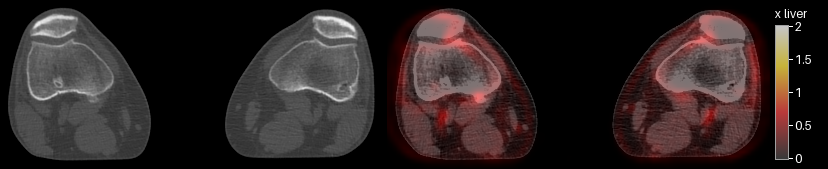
FDG PET/CT, axial view (bone window); left: CT; right: fused PET/CT.
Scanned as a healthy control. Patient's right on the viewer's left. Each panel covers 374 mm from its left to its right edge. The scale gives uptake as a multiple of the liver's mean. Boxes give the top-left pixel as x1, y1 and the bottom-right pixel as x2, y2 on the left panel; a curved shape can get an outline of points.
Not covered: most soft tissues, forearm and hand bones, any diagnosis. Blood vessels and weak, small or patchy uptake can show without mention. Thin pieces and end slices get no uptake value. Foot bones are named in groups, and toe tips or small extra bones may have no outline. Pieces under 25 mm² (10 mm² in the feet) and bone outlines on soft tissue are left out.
At or near the knees.
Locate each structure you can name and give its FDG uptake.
Left femur x1=269 y1=37 x2=359 y2=102: mean uptake 0.1 times the liver's. Right femur x1=26 y1=38 x2=113 y2=102: mean uptake 0.1 times the liver's. Left patella, x1=312 y1=15 x2=357 y2=39, mean uptake 0.2 times the liver's. Right patella, x1=30 y1=14 x2=77 y2=38, mean uptake 0.2 times the liver's.